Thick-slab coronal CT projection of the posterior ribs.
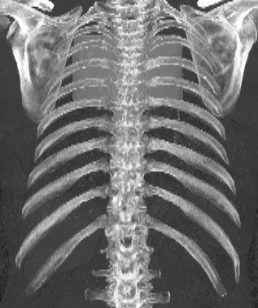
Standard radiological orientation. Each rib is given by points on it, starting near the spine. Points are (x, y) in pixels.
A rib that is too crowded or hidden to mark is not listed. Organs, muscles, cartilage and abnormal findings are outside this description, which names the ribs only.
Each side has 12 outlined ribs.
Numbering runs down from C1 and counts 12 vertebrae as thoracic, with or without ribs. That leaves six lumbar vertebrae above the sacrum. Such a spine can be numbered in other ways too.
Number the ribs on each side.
Right 1st rib: (98, 9)
Right 2nd rib: (100, 20)
Right 3rd rib: (101, 29)
Right 4th rib: (102, 44) (81, 46)
Right 5th rib: (101, 63) (79, 65)
Right 6th rib: (99, 83) (78, 84) (58, 96)
Right 7th rib: (99, 102) (78, 104) (57, 113)
Right 8th rib: (99, 123) (78, 126) (57, 136)
Right 9th rib: (99, 143) (78, 149) (57, 159)
Right 10th rib: (98, 165) (77, 174) (56, 187)
Right 11th rib: (97, 190) (76, 201) (55, 217)
Right 12th rib: (97, 223) (77, 238) (57, 258)
Left 1st rib: (156, 6)
Left 2nd rib: (157, 16)
Left 3rd rib: (159, 26) (180, 25)
Left 4th rib: (160, 41) (181, 41)
Left 5th rib: (159, 62) (180, 62)
Left 6th rib: (158, 81) (178, 82) (198, 92)
Left 7th rib: (157, 101) (178, 104) (199, 113)
Left 8th rib: (157, 122) (178, 125) (199, 135)
Left 9th rib: (157, 144) (178, 151) (199, 161)
Left 10th rib: (157, 165) (177, 174) (197, 187)
Left 11th rib: (156, 190) (176, 200) (197, 214)
Left 12th rib: (155, 224) (177, 236) (199, 254)